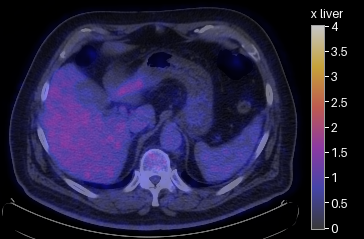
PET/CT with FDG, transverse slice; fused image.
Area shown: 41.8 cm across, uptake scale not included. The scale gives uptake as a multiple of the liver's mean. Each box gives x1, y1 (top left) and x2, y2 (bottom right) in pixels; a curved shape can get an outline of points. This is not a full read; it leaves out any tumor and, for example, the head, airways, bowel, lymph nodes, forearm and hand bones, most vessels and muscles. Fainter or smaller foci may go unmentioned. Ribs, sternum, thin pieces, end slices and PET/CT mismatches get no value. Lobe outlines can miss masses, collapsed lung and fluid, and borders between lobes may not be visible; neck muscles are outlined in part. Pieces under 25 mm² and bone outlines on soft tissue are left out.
Lower chest and upper abdomen.
On this slice:
Right adrenal gland: x1=131 y1=135 x2=135 y2=143
Liver: x1=44 y1=63 x2=155 y2=183 and x1=102 y1=41 x2=134 y2=54; mean uptake on this slice 1.1 times the whole liver's mean
Left lower lobe: x1=182 y1=174 x2=205 y2=186
Right lower lobe: outline 129,175 131,175 130,178 122,186 102,188 95,187 90,184 106,186 114,185 120,183
Spleen: x1=194 y1=117 x2=260 y2=180; mean uptake 0.8 times the liver's
Stomach: x1=129 y1=50 x2=212 y2=137; mean uptake 0.4 times the liver's
Aorta: x1=160 y1=129 x2=181 y2=150; mean uptake 0.9 times the liver's
Inferior vena cava: x1=129 y1=120 x2=147 y2=132
Portal and splenic vein: x1=117 y1=106 x2=126 y2=117 and x1=110 y1=110 x2=114 y2=115
Left deep back muscles: x1=159 y1=192 x2=199 y2=210; mean uptake 0.4 times the liver's
Right deep back muscles: x1=107 y1=191 x2=151 y2=209; mean uptake 0.4 times the liver's
Vertebrae (parts of two levels): x1=140 y1=149 x2=174 y2=191 and x1=149 y1=186 x2=166 y2=205; mean uptake 0.8 times the liver's
Right ribs: x1=41 y1=82 x2=47 y2=100 and x1=38 y1=127 x2=48 y2=151 and x1=124 y1=171 x2=140 y2=191 and outline 65,179 70,180 99,196 90,197 73,188 66,182
Left ribs: x1=250 y1=49 x2=259 y2=60 and x1=266 y1=85 x2=271 y2=104 and x1=256 y1=132 x2=267 y2=157 and x1=171 y1=170 x2=190 y2=190 and x1=217 y1=178 x2=241 y2=194